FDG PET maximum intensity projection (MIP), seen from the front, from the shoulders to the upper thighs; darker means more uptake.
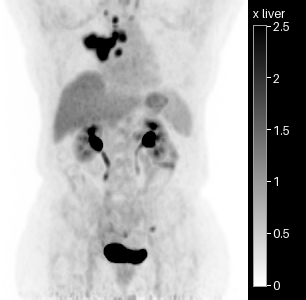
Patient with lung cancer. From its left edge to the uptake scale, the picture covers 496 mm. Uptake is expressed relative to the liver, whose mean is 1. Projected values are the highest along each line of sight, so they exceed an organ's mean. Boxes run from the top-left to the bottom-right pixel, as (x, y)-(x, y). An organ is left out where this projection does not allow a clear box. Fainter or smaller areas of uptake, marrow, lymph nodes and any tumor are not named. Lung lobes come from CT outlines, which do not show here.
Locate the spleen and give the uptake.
At (147, 87)-(195, 138); around 0.7 on the scale as projected.
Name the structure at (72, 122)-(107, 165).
Right kidney, peak above the display maximum of 2.5 x liver.
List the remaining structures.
Left kidney: (139, 117)-(171, 165); peak above the display maximum of 2.5 x liver
Bladder: (102, 242)-(148, 265); peak above the display maximum of 2.5 x liver
Liver: (52, 69)-(153, 148); around 1.1 on the scale as projected
Increased uptake in the chest, right of the midline covers (82, 24)-(127, 63) (peak above the display maximum of 2.5 x liver). There is a focus of increased uptake in the lower neck or upper chest, right of the midline (peak above the display maximum of 2.5 x liver), at (111, 17)-(118, 23).